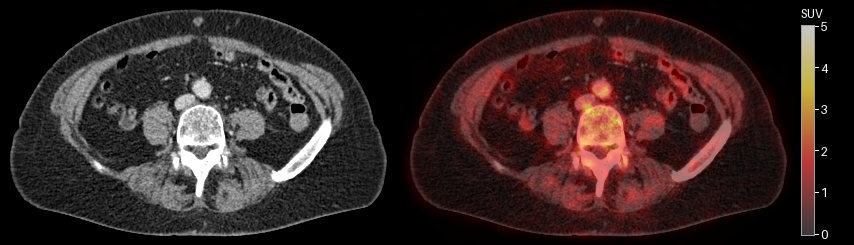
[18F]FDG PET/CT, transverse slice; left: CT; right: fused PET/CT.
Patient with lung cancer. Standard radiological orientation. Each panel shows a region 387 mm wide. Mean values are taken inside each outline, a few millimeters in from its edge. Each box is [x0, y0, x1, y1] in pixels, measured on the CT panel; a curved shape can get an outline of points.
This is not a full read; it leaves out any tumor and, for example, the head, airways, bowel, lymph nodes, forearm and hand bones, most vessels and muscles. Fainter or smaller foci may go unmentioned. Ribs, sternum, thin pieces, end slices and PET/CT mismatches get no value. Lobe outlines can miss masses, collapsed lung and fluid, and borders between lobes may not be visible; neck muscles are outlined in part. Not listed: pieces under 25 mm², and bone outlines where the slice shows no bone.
Level of the iliac crests.
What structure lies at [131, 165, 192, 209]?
Right deep back muscles, SUVmean about 0.9.
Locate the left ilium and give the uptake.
Outline 328,117 332,129 315,156 290,178 273,179 273,171 281,170; SUVmean about 1.2.
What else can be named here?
Inferior vena cava: [174, 94, 195, 109]
Left deep back muscles: [208, 163, 269, 210]; SUVmean about 0.9
Aorta: [193, 79, 210, 98]; SUVmean about 2.3
Right psoas: [145, 105, 172, 144]; SUVmean about 1.1
Vertebrae (parts of two levels): [177, 105, 227, 195] and [223, 156, 227, 164] and [173, 157, 178, 166]; SUVmean about 2.3
Left psoas: [233, 110, 262, 139]; SUVmean about 1.2
Right ilium: [93, 159, 107, 170]